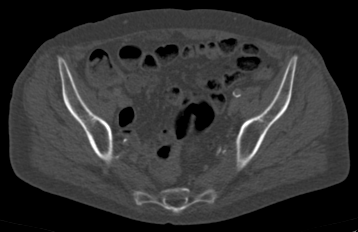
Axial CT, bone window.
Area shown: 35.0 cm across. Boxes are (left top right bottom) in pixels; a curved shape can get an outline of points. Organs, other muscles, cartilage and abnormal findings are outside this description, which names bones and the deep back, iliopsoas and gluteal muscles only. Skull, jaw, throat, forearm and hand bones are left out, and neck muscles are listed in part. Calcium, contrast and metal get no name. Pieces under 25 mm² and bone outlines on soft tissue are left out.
Pelvis.
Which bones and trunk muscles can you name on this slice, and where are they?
[{"structure": "left ilium", "location": "outline 293,56 297,56 297,64 289,106 267,130 257,153 243,169 238,170 236,139 239,130 245,120 263,111 273,100"}, {"structure": "right ilium", "location": "outline 58,56 65,61 81,100 105,120 111,130 114,158 108,164 96,155 81,125 64,104"}, {"structure": "sacrum", "location": "(133 188 215 212)"}, {"structure": "left gluteus maximus", "location": "outline 314,146 320,146 327,159 320,170 263,188 233,202 223,201 237,186 261,172 297,159"}, {"structure": "right gluteus maximus", "location": "outline 34,136 40,137 70,165 85,169 125,191 134,204 127,207 41,170 30,156 30,140"}, {"structure": "left gluteus medius", "location": "outline 315,74 327,97 327,124 291,155 267,165 258,165 258,160 275,137 303,116 308,108 309,82"}, {"structure": "right gluteus medius", "location": "outline 35,72 43,75 46,107 88,152 89,161 67,156 47,141 30,119 26,88"}, {"structure": "left gluteus minimus", "location": "outline 300,65 310,69 302,110 291,124 269,136 271,126 291,104 295,71"}, {"structure": "right gluteus minimus", "location": "outline 49,66 56,71 60,99 82,128 83,139 64,124 50,104 46,88"}, {"structure": "left iliopsoas", "location": "outline 284,62 287,65 270,102 254,116 241,113 238,107 241,92 252,86 260,91 265,88 277,76"}, {"structure": "right iliopsoas", "location": "(74 74 114 118)"}]